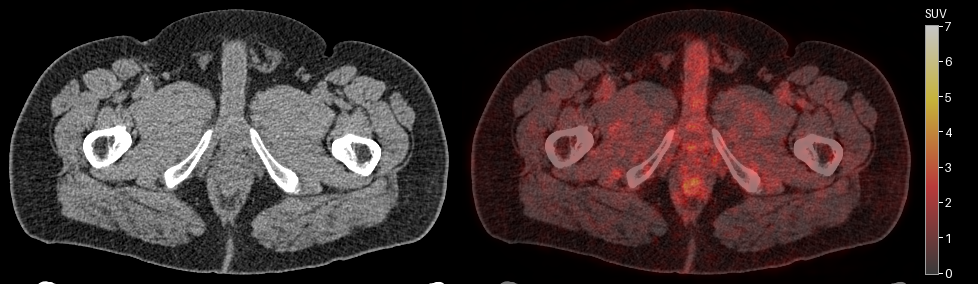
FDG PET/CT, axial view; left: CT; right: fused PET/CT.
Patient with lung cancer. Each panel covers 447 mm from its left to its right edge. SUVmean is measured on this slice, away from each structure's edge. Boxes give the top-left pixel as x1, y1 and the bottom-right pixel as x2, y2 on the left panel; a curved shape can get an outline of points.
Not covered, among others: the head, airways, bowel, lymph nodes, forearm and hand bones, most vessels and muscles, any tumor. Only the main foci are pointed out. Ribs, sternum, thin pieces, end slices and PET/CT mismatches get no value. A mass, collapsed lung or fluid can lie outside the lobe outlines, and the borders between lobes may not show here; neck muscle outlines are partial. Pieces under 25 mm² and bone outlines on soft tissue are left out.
Pelvic level.
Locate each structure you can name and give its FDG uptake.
[{"structure": "left gluteus maximus", "location": "x1=256 y1=183 x2=392 y2=248", "uptake": "SUVmean about 0.6"}, {"structure": "right gluteus maximus", "location": "x1=62 y1=174 x2=199 y2=242", "uptake": "SUVmean about 0.6"}, {"structure": "left iliopsoas", "location": "x1=339 y1=114 x2=353 y2=131"}, {"structure": "left inferior pubic (ischiopubic) ramus and ischium", "location": "outline 251,128 270,156 296,175 295,191 286,191 269,174 252,145", "uptake": "SUVmean about 1.1"}, {"structure": "right inferior pubic (ischiopubic) ramus and ischium", "location": "outline 206,131 211,131 210,140 196,164 178,184 168,187 165,172 185,160", "uptake": "SUVmean about 1.2"}, {"structure": "left femur", "location": "x1=332 y1=134 x2=380 y2=176", "uptake": "SUVmean about 1.0"}, {"structure": "right femur", "location": "x1=83 y1=124 x2=131 y2=168", "uptake": "SUVmean about 1.0"}]